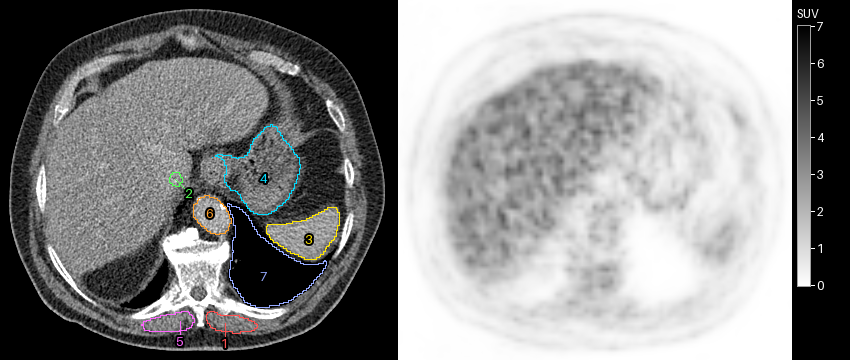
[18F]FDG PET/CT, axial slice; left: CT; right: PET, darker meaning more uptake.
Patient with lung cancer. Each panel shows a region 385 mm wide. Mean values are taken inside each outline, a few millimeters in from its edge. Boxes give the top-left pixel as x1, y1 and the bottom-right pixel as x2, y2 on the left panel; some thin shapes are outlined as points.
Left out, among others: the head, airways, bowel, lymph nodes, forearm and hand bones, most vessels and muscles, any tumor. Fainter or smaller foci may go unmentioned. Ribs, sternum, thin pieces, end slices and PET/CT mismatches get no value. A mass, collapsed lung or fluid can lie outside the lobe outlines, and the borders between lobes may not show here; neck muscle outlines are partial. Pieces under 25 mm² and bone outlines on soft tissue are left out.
Level of the lung bases and upper abdomen.
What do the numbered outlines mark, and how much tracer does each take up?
1: left deep back muscles, SUVmean 0.8
2: inferior vena cava
3: spleen
4: stomach, SUVmean 1.1, below the liver
5: right deep back muscles, SUVmean 0.7
6: aorta, SUVmean 1.5, below the liver
7: left lower lobe, SUVmean 0.1, well below the liver
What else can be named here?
Liver: x1=47 y1=57 x2=268 y2=276; SUVmean 2.7
Right lower lobe: outline 164,266 165,282 156,299 142,307 129,307 130,301 149,287 150,281
Vertebrae (parts of three levels): x1=164 y1=229 x2=197 y2=246 and x1=164 y1=243 x2=228 y2=313 and x1=193 y1=306 x2=203 y2=325; SUVmean 1.8
Right ribs: x1=55 y1=106 x2=68 y2=119 and x1=36 y1=167 x2=45 y2=210 and outline 49,247 54,251 66,273 74,281 75,287 94,303 78,293 60,273 50,256 and outline 175,286 177,293 168,302 165,310 148,317 133,316 164,298
Left ribs: x1=327 y1=101 x2=343 y2=130 and x1=344 y1=160 x2=353 y2=186 and x1=337 y1=214 x2=353 y2=254 and outline 223,295 255,309 263,311 283,309 283,311 274,317 250,316 232,310